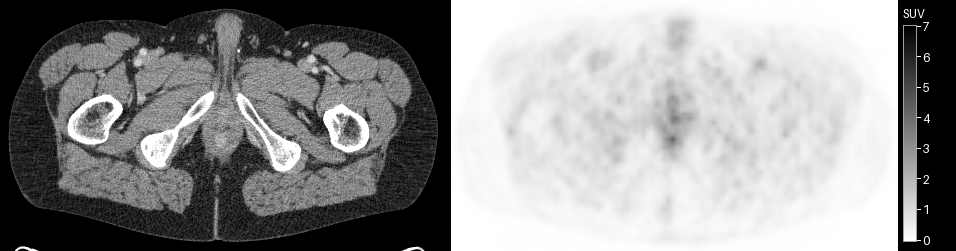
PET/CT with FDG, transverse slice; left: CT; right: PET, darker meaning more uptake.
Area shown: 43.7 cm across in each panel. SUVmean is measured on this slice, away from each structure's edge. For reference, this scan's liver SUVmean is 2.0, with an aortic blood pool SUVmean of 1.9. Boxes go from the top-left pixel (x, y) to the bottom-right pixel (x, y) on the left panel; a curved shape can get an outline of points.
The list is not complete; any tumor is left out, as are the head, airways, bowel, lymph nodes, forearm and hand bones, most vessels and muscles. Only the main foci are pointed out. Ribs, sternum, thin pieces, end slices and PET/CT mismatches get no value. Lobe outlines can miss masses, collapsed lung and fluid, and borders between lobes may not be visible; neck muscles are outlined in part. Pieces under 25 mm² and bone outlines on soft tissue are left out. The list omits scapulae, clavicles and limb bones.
Pelvis.
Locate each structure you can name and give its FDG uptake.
[{"structure": "left gluteus maximus", "location": "(246, 159) to (377, 214)", "uptake": "SUVmean 0.6"}, {"structure": "right gluteus maximus", "location": "(61, 145) to (191, 207)", "uptake": "SUVmean 0.6"}, {"structure": "left iliopsoas", "location": "(324, 81) to (342, 104)", "uptake": "SUVmean 1.0"}, {"structure": "right iliopsoas", "location": "(103, 67) to (126, 94)", "uptake": "SUVmean 0.8"}, {"structure": "left hip bone", "location": "outline (237, 93) (248, 99) (256, 114) (275, 135) (299, 145) (299, 158) (289, 169) (278, 170) (272, 166) (266, 145) (255, 135) (238, 106)", "uptake": "SUVmean 1.1"}, {"structure": "right hip bone", "location": "outline (209, 91) (213, 91) (213, 100) (199, 118) (179, 131) (165, 164) (154, 166) (150, 163) (141, 149) (141, 141) (146, 136) (176, 127) (195, 102)", "uptake": "SUVmean 1.3"}]